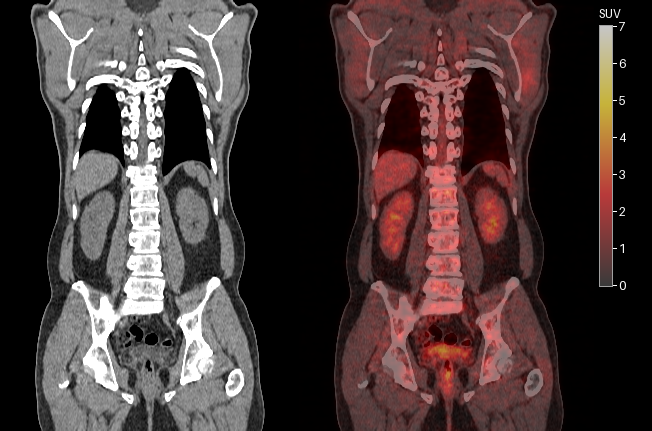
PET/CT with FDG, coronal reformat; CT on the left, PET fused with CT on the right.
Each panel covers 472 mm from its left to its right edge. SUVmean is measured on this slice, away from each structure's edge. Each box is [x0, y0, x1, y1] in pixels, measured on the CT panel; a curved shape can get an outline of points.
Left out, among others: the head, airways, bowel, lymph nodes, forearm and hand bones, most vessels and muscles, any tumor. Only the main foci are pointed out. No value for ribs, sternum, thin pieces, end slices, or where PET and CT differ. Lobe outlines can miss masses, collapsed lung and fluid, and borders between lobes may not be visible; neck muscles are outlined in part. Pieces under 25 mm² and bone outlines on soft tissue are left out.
The plane lies in the back part of the trunk.
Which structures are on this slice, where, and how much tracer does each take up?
[{"structure": "left kidney", "location": "[176, 187, 208, 243]", "uptake": "SUVmean 2.0, similar to the liver"}, {"structure": "right kidney", "location": "[80, 191, 113, 259]", "uptake": "SUVmean 2.1, similar to the liver"}, {"structure": "liver", "location": "[74, 152, 117, 200]", "uptake": "SUVmean 1.9"}, {"structure": "left lower lobe", "location": "[163, 69, 209, 173]", "uptake": "SUVmean 0.5, well below the liver"}, {"structure": "right lower lobe", "location": "[80, 86, 123, 164]", "uptake": "SUVmean 0.6, well below the liver"}, {"structure": "spleen", "location": "[183, 161, 208, 185]", "uptake": "SUVmean 1.7, similar to the liver"}, {"structure": "left deep back muscles", "location": "[144, 17, 165, 66]", "uptake": "SUVmean 1.0"}, {"structure": "right deep back muscles", "location": "[115, 21, 137, 76]", "uptake": "SUVmean 1.0"}, {"structure": "left gluteus maximus", "location": "[215, 397, 247, 430]", "uptake": "SUVmean 0.5"}, {"structure": "right gluteus maximus", "location": "[44, 350, 85, 430]", "uptake": "SUVmean 0.6"}, {"structure": "left gluteus medius", "location": "[208, 287, 246, 364]", "uptake": "SUVmean 0.8"}, {"structure": "right gluteus medius", "location": "[49, 289, 83, 376]", "uptake": "SUVmean 0.8"}, {"structure": "left gluteus minimus", "location": "outline 203,313 207,315 210,331 228,358 228,364 220,363 204,336 201,329", "uptake": "SUVmean 0.9"}, {"structure": "right gluteus minimus", "location": "outline 87,324 90,332 90,344 82,356 78,368 72,370 71,365 83,340"}, {"structure": "left psoas", "location": "[160, 191, 181, 288]", "uptake": "SUVmean 0.8"}, {"structure": "left iliopsoas", "location": "[183, 287, 202, 310]", "uptake": "SUVmean 0.7"}, {"structure": "right psoas", "location": "[107, 189, 126, 282]", "uptake": "SUVmean 0.9"}, {"structure": "right iliacus", "location": "[91, 289, 96, 293]"}, {"structure": "left ilium and acetabulum", "location": "outline 211,277 217,277 220,282 204,302 200,315 200,333 211,350 211,355 202,365 199,378 181,385 180,379 186,339 180,327 180,320 185,313 192,311 202,301 207,283", "uptake": "SUVmean 1.4"}, {"structure": "left inferior pubic (ischiopubic) ramus and ischium", "location": "[165, 390, 175, 400]"}, {"structure": "right hip bone", "location": "outline 76,281 82,281 89,294 89,299 96,309 100,306 101,296 104,296 107,323 110,328 104,344 115,383 117,384 115,391 104,387 96,381 83,363 83,358 92,344 91,319 83,296 72,286", "uptake": "SUVmean 1.1"}, {"structure": "right inferior pubic (ischiopubic) ramus and ischium", "location": "[121, 394, 131, 402]"}, {"structure": "sacrum", "location": "[106, 298, 162, 327]", "uptake": "SUVmean 2.0"}, {"structure": "left femur", "location": "[226, 369, 243, 396] and [198, 358, 212, 374]", "uptake": "SUVmean 0.4"}, {"structure": "right femur", "location": "[60, 380, 67, 387] and [87, 371, 90, 374]"}, {"structure": "left scapula", "location": "outline 230,11 230,18 215,32 211,39 212,50 217,58 221,75 221,91 218,100 216,92 219,89 220,82 216,62 205,37 195,35 191,26 196,32 201,32 202,34 203,32 205,36 209,36 216,31 224,15"}, {"structure": "right scapula", "location": "outline 49,11 55,13 63,31 73,39 81,39 86,35 87,30 92,28 89,35 76,45 72,54 70,66 70,78 74,82 72,89 69,89 67,80 71,47 67,37 49,18", "uptake": "SUVmean 0.9"}, {"structure": "vertebrae (parts of 15 levels)", "location": "[138, 30, 141, 35] and [139, 41, 142, 50] and [138, 54, 143, 65] and [118, 62, 124, 70] and [157, 62, 164, 70] and [135, 67, 148, 80] and [119, 79, 162, 95] and [123, 96, 139, 110] and [144, 96, 157, 106] and [128, 109, 138, 121] and [146, 109, 154, 121] and [129, 124, 137, 138] and [146, 124, 153, 138] and [130, 142, 136, 158] and [148, 142, 155, 160] and [129, 165, 155, 185] and [130, 186, 157, 205] and [130, 208, 157, 228] and [128, 230, 159, 252] and [126, 255, 162, 274] and [123, 277, 164, 299]", "uptake": "SUVmean 1.9"}, {"structure": "right ribs", "location": "[107, 60, 116, 66] and [86, 75, 119, 89] and [116, 92, 124, 100] and [82, 99, 90, 113] and [121, 107, 128, 117] and [79, 124, 85, 138] and [122, 126, 128, 134] and [124, 146, 129, 155] and [74, 152, 78, 168] and [126, 172, 128, 175] and [73, 204, 76, 216]"}, {"structure": "left ribs", "location": "[178, 49, 193, 57] and outline 166,60 181,60 182,62 189,62 194,66 200,67 202,78 200,74 197,74 186,66 165,66 and [162, 75, 170, 85] and [197, 84, 205, 98] and [157, 90, 163, 100] and [202, 105, 208, 119] and [155, 107, 161, 117] and [155, 127, 161, 136] and [207, 129, 212, 143] and [155, 148, 160, 156] and [211, 159, 215, 171] and [213, 199, 216, 213]"}]
There is also increased uptake at [140, 349, 145, 351] (peak SUV 4.1 in this picture).